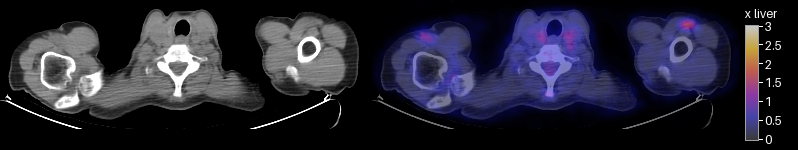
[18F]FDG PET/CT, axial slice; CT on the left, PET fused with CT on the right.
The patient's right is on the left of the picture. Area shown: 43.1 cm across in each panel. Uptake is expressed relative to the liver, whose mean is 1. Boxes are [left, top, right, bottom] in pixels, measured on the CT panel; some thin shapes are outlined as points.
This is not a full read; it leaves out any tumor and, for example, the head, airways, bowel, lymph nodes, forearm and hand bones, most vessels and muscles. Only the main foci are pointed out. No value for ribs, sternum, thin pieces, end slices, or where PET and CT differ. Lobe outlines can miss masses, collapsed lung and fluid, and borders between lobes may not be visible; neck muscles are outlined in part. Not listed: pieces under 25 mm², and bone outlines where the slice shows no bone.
Level of the thoracic inlet.
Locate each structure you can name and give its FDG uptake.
Outlined structures:
- Right thyroid lobe: [167, 25, 173, 37]
- Left deep back muscles: [184, 74, 204, 93]; mean uptake 0.4 times the liver's
- Right deep back muscles: [149, 73, 170, 93]; mean uptake 0.4 times the liver's
- Right clavicle: [79, 74, 99, 94]
- Left humerus: [298, 36, 320, 62]; mean uptake 0.2 times the liver's
- Right humerus: [41, 51, 74, 88]; mean uptake 0.2 times the liver's
- Left scapula: [290, 68, 295, 74]
- Right scapula: [56, 92, 77, 106]
- Vertebrae (parts of two levels): outline 180,45 190,54 206,59 183,78 180,95 175,95 174,80 160,69 156,59 166,54 172,46 and [146, 67, 151, 73]